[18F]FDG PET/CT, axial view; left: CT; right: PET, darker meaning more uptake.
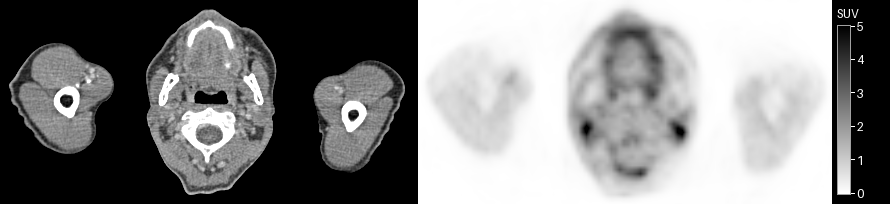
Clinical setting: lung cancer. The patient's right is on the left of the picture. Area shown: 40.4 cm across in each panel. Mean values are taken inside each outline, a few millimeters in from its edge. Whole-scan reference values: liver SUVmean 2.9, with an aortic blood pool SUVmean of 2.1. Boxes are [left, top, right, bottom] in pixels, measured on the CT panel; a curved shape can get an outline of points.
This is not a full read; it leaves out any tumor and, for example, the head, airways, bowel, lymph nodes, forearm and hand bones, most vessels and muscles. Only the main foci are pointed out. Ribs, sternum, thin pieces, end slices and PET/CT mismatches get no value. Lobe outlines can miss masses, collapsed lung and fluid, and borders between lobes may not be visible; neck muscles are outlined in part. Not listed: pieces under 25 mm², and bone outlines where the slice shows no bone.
Level of the upper cervical spine.
Outlined structures:
- Left humerus: [342, 101, 366, 131]; SUVmean 0.7
- Right humerus: [54, 86, 78, 117]; SUVmean 0.5
- Cervical vertebra: [182, 109, 235, 160]; SUVmean 1.6
There is a focus of increased uptake at the level of the upper neck, far right of the midline (peak above SUV 5, the top of the scale), at [164, 122, 172, 135]. A focus of increased uptake lies at the level of the upper neck, far left of the midline, at [256, 125, 266, 137]; peak above SUV 5, the top of the scale.